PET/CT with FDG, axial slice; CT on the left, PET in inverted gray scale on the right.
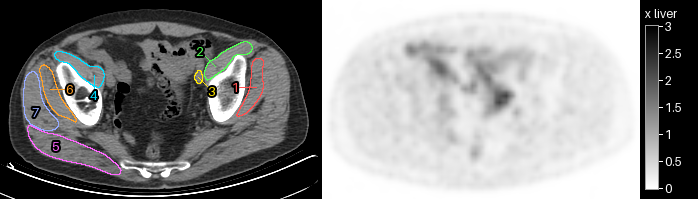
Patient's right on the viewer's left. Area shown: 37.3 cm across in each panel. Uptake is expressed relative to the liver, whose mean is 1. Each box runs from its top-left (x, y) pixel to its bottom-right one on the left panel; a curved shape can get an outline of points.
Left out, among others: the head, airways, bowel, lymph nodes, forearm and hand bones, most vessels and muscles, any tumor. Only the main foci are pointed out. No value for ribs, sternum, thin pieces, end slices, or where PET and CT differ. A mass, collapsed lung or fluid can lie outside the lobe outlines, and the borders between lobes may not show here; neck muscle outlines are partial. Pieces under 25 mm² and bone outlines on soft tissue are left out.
The slice passes through the pelvis.
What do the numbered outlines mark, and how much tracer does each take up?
1: left gluteus minimus, about 0.3 x liver
2: left iliopsoas muscle, about 0.3 x liver
3: left external iliac vein
4: right iliopsoas muscle, about 0.5 x liver
5: right gluteus maximus, about 0.3 x liver
6: right gluteus minimus, about 0.4 x liver
7: right gluteus medius, about 0.3 x liver
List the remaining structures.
Left external iliac artery: (197, 62) to (203, 70)
Right external iliac artery: (106, 67) to (110, 74)
Right external iliac vein: (106, 74) to (114, 87)
Left gluteus maximus: outline (281, 120) (284, 133) (279, 141) (247, 152) (203, 174) (190, 173) (189, 169) (195, 163) (231, 137); about 0.3 x liver
Left gluteus medius: (233, 61) to (286, 130); about 0.3 x liver
Left iliac bone: (208, 56) to (245, 121); about 0.2 x liver
Right iliac bone: (56, 62) to (101, 125); about 0.4 x liver
Sacrum: (121, 161) to (188, 176); about 0.2 x liver
There is increased uptake at (178, 94) to (185, 97) and (175, 99) to (179, 103) (highest among them: up to 2.2 x liver).